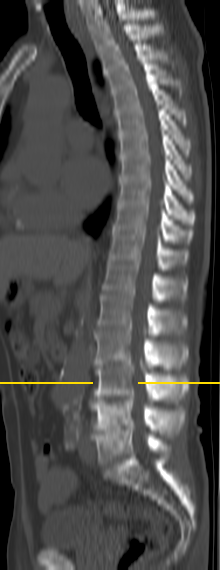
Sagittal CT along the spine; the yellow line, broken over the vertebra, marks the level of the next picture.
The line crosses the L3 vertebral body.
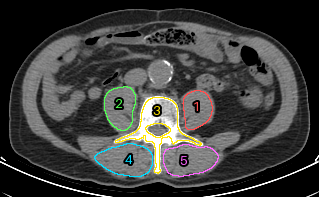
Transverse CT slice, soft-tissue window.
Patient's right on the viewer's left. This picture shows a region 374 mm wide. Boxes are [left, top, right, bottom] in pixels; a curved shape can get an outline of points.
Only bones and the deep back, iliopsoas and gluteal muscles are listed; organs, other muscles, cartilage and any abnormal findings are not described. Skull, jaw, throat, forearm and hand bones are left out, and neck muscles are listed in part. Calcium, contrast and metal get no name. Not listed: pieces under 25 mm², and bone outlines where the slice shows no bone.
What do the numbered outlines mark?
1: left psoas
2: right psoas
3: L3 vertebra
4: right deep back muscles
5: left deep back muscles